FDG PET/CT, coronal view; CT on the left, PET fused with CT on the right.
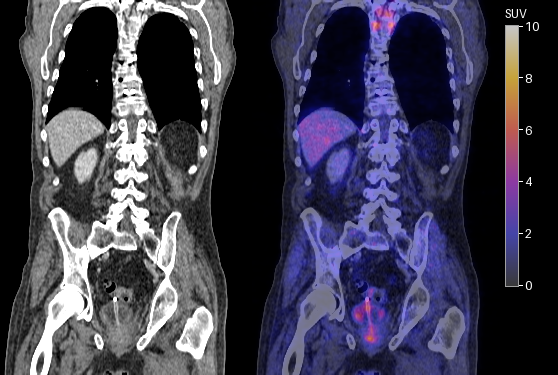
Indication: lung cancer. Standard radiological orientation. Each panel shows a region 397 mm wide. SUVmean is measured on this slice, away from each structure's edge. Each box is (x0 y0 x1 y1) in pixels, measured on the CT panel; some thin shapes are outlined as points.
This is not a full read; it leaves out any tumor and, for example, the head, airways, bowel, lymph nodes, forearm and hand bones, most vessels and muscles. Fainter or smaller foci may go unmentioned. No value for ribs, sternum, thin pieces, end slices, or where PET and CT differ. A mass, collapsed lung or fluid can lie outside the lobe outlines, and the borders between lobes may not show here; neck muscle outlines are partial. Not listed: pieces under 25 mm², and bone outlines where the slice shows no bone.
The plane lies in the back part of the trunk.
The urinary bladder is at (100 304 111 321) and (122 307 131 316), peak SUV 5.2 in this picture. Right kidney: (75 148 96 183). The liver is at (46 111 103 166), SUVmean 2.8. The left lower lobe is at (137 17 199 130), SUVmean 0.4, well below the liver. The right lower lobe is at (46 28 117 126), SUVmean 0.5, well below the liver. Left upper lobe, (153 15 189 36), SUVmean 0.7, well below the liver. Right upper lobe (67 7 116 42): SUVmean 0.4, well below the liver. Left deep back muscles (140 157 166 215): SUVmean 0.9. Right deep back muscles: (101 174 116 190) and (109 163 115 170) and (99 199 105 203). Left gluteus maximus: (200 255 209 280). Left gluteus medius (177 221 208 303): SUVmean 1.5. Right gluteus medius (30 225 54 293): SUVmean 1.6. Left gluteus minimus: (181 291 188 301). Right gluteus minimus, (40 247 63 295), SUVmean 1.2. The right iliacus is at (71 231 83 245). Left ilium, acetabulum and ischium, outline 166,277 175,291 176,305 168,318 152,334 145,346 138,350 136,343 139,337 147,331 153,298 160,283, SUVmean 0.9. Left ilium, (156 212 180 275), SUVmean 1.8. The right ilium and acetabulum are at (48 208 91 320), SUVmean 1.3. The right inferior pubic (ischiopubic) ramus and ischium are at (94 334 103 348). Sacrum (87 221 135 256) and (136 227 159 261): SUVmean 1.5. Left femur, (176 306 212 359), SUVmean 0.6. The right femur is at outline 59,291 78,292 82,298 83,306 78,316 74,314 69,316 54,330 51,337 50,361 46,374 30,374 32,356 45,329 48,306, SUVmean 0.5. Left scapula at outline 200,0 204,0 201,10 208,24 213,53 220,64 220,76 216,83 214,81 214,56 210,48 210,36 205,21 197,10 191,10 181,5 181,2 185,2 190,6 191,4 194,6. Right scapula outline 59,0 81,0 81,1 76,1 75,3 72,3 71,1 69,5 68,5 67,3 65,3 64,5 62,5 59,7 59,10 55,15 55,18 53,21 53,25 52,26 52,29 51,30 51,40 50,41 50,46 48,46 47,47 46,49 46,51 45,52 45,61 46,62 46,66 47,67 47,70 48,71 48,76 47,78 45,79 45,80 45,79 43,78 42,76 42,73 41,72 41,58 43,54 45,53 45,49 46,47 47,47 49,44 51,22 53,20 54,13 56,12 56,9 57,7 59,6: SUVmean 0.8. The vertebrae (parts of 14 levels) are at (116 2 150 35) and (128 22 141 38) and (119 26 136 55) and (119 47 123 50) and (130 54 135 59) and (120 56 128 59) and (118 64 130 70) and (114 67 140 83) and (115 84 143 100) and (117 101 144 115) and (118 120 126 140) and (137 120 146 143) and (113 133 150 164) and (106 142 111 147) and (116 148 121 160) and (141 150 147 164) and (120 161 141 183) and (114 171 119 183) and (143 174 147 179) and (118 180 143 200) and (111 189 117 198) and (114 199 143 218) and outline 111,204 114,215 121,216 121,218 117,222 113,222 109,216 107,218 103,218 103,216 108,215 108,208 and (131 210 147 226), SUVmean 1.8 outside the foci. Right ribs at (80 0 113 8) and (117 11 121 20) and (64 24 70 36) and (59 51 64 61) and (52 69 58 80) and (47 86 53 96) and (42 105 47 115) and (110 124 116 132) and (40 129 45 140) and (42 157 48 166) and (53 178 58 185). Left ribs: outline 153,4 164,4 165,6 176,7 182,11 184,16 187,17 187,20 178,14 169,12 168,10 158,10 153,6 and (142 15 146 21) and (189 28 196 38) and (194 49 199 57) and (195 64 201 72) and (197 79 202 89) and (202 99 206 110) and (202 120 206 132) and (147 122 154 132) and (200 146 205 156) and (188 165 194 173).
On PET there is increased uptake at (103 313 109 318) and (112 300 118 310), in or next to the urinary bladder (brightest of these: peak SUV 5.6 in this picture).
Focal uptake at the edge of the spine, at (119 22 127 29): peak SUV 6.0 in this picture. There is a focus of increased uptake at the edge of the spine (peak SUV 5.9 in this picture), at (136 22 141 31). Focal uptake at the edge of the spine, at (124 9 139 16): peak SUV 5.4 in this picture. At the edge of a vertebra, degenerative change or muscle can take up FDG; infection, inflammation or a tumor can look the same.
There is also increased uptake at (114 326 122 340) (peak SUV 6.9 in this picture).